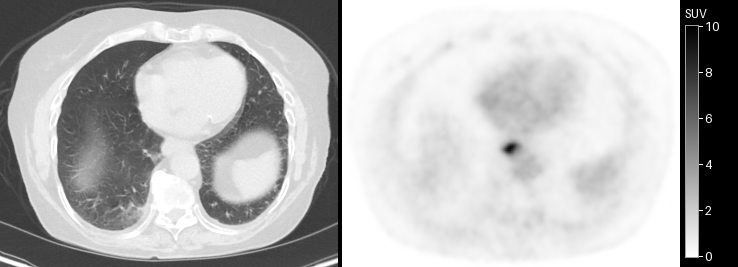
PET/CT with FDG, axial view (lung window); CT on the left, PET in inverted gray scale on the right.
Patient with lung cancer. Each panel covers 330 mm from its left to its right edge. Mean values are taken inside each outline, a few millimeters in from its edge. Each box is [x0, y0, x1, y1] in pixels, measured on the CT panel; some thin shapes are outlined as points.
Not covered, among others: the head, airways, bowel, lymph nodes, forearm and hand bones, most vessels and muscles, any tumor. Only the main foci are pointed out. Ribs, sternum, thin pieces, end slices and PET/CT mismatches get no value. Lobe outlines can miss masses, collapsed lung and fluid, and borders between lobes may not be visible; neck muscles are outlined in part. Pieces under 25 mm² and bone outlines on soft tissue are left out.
Lower chest and upper abdomen.
| Structure | Location | Uptake |
|---|---|---|
| left lower lobe | [195, 102, 288, 224] | SUVmean about 0.7 |
| right lower lobe | [56, 105, 163, 230] | SUVmean about 0.8 |
| right middle lobe | [61, 40, 169, 112] | SUVmean about 0.4 |
| left upper lobe | outline 210,42 235,44 255,57 268,71 283,101 264,104 230,124 243,103 246,71 234,56 | SUVmean about 0.5 |
| spleen | [233, 154, 271, 193] | SUVmean about 2.2 |
| myocardium | outline 224,55 234,58 240,65 244,75 243,94 237,109 225,122 209,127 207,124 220,116 234,98 236,75 232,67 224,62 217,63 208,71 197,91 181,92 205,64 | SUVmean about 1.4 |
| left atrium | [170, 109, 204, 135] | SUVmean about 2.3 |
| right atrium | [134, 76, 169, 127] | SUVmean about 2.5 |
| left ventricle | [179, 63, 235, 123] | SUVmean about 2.1 |
| right ventricle | [154, 53, 210, 93] | SUVmean about 1.9 |
| aorta | [170, 151, 198, 178] | SUVmean about 2.5 |
| left deep back muscles | [180, 229, 222, 246] | SUVmean about 0.8 |
| right deep back muscles | [134, 230, 170, 247] | SUVmean about 0.9 |
| sternum | [164, 29, 191, 41] | - |
| vertebrae (parts of two levels) | [153, 173, 193, 211] and [179, 210, 194, 221] and [157, 215, 166, 221] and [156, 219, 195, 237] | - |
| right ribs | [90, 38, 111, 56] and [59, 74, 70, 89] and [51, 96, 60, 110] and [49, 113, 57, 128] and [51, 138, 55, 159] and [58, 186, 80, 225] and [129, 228, 141, 235] | - |
| left ribs | [244, 45, 263, 62] and [273, 75, 283, 89] and [284, 93, 293, 105] and [286, 110, 294, 126] and [289, 138, 293, 158] and [269, 180, 288, 212] and [194, 205, 230, 232] | - |
A focus of increased uptake lies in the chest, near the midline, next to the right lower lobe and the aorta, at [160, 141, 177, 155]; peak SUV 9.5 in this picture.